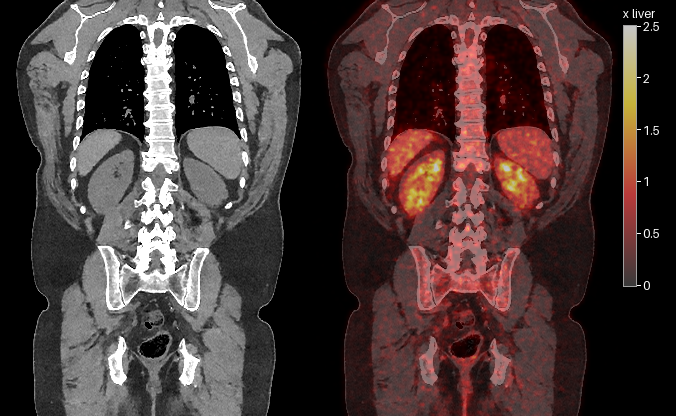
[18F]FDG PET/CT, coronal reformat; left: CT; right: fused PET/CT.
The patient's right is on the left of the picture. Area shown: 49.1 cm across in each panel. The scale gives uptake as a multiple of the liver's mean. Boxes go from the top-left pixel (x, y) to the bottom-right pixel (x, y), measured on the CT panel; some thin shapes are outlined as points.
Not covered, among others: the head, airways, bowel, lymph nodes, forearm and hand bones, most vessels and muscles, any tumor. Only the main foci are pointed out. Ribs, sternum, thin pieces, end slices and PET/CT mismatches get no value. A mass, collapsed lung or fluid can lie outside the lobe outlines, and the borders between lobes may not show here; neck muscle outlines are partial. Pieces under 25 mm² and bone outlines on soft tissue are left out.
The plane lies in the back part of the trunk.
Left kidney, (182, 157) to (227, 205), about 1.4 x liver. The right kidney is at (87, 149) to (133, 211), about 1.3 x liver. The liver is at (77, 129) to (120, 175), here 1.0 times the whole liver's mean. Lower lobe of the left lung (173, 35) to (239, 138): about 0.2 x liver. The lower lobe of the right lung is at (81, 65) to (143, 139), about 0.2 x liver. Upper lobe of the left lung (177, 24) to (228, 83): about 0.2 x liver. The upper lobe of the right lung is at (87, 24) to (141, 88), about 0.2 x liver. Spleen, (187, 126) to (241, 178), about 0.8 x liver. The left paraspinal muscles are at (174, 211) to (194, 250) and (164, 0) to (182, 20), about 0.3 x liver. Right paraspinal muscles (138, 0) to (157, 21): about 0.3 x liver. Left gluteus maximus (198, 286) to (243, 415): about 0.2 x liver. The right gluteus maximus is at (61, 285) to (104, 415), about 0.2 x liver. The left gluteus medius is at (201, 255) to (222, 318), about 0.2 x liver. The right gluteus medius is at (82, 251) to (104, 314), about 0.2 x liver. Left iliac bone, (183, 247) to (208, 310), about 0.6 x liver. Left pelvic bone (178, 337) to (199, 385): about 0.4 x liver. Right iliac bone, (98, 246) to (123, 310), about 0.6 x liver. The right pelvic bone is at (108, 335) to (126, 385), about 0.3 x liver. The sacrum is at (119, 264) to (186, 305), about 0.6 x liver. Left scapula outline (210, 1) (212, 2) (214, 2) (214, 3) (217, 5) (222, 5) (223, 6) (233, 6) (234, 5) (236, 5) (238, 3) (238, 2) (240, 1) (242, 1) (244, 2) (244, 6) (243, 8) (240, 8) (235, 12) (235, 18) (238, 21) (238, 23) (242, 27) (242, 29) (244, 31) (244, 35) (246, 36) (246, 46) (247, 47) (247, 49) (249, 50) (249, 53) (253, 55) (256, 59) (256, 61) (257, 62) (257, 65) (256, 66) (256, 69) (255, 71) (252, 71) (252, 70) (250, 68) (250, 65) (248, 64) (248, 57) (247, 56) (247, 47) (245, 46) (245, 39) (244, 38) (244, 35) (239, 25) (237, 23) (237, 22) (234, 19) (233, 19) (233, 16) (231, 15) (231, 14) (229, 13) (229, 12) (226, 9) (224, 8) (219, 8) (218, 6) (214, 6) (210, 3): about 0.4 x liver. Right scapula outline (72, 2) (84, 14) (95, 13) (86, 16) (81, 21) (76, 35) (75, 53) (70, 64) (63, 57) (65, 56) (65, 51) (71, 50) (75, 44) (75, 32) (81, 21) (79, 12) (71, 5): about 0.4 x liver. Vertebrae (parts of 17 levels) (158, 2) to (163, 6) and (157, 12) to (163, 19) and (138, 14) to (178, 30) and (148, 29) to (155, 48) and (157, 30) to (168, 49) and (145, 47) to (167, 63) and (146, 64) to (169, 78) and (145, 77) to (170, 91) and (143, 92) to (174, 106) and (146, 107) to (174, 121) and (143, 122) to (173, 138) and (142, 139) to (175, 156) and (142, 156) to (174, 173) and (142, 179) to (154, 203) and outline (165, 179) (170, 180) (172, 184) (177, 186) (177, 188) (165, 192) (164, 208) (159, 195) and outline (146, 192) (149, 209) (152, 210) (154, 205) (158, 205) (161, 213) (167, 217) (166, 224) (162, 224) (162, 221) (156, 215) (146, 224) (146, 210) (148, 207) (145, 204) (137, 206) (134, 204) (134, 201) (142, 199) and (166, 194) to (173, 205) and (179, 205) to (183, 209) and (167, 211) to (172, 224) and (141, 212) to (145, 223) and (125, 221) to (131, 228) and (142, 224) to (167, 243) and outline (170, 226) (175, 235) (174, 239) (169, 241) (168, 253) (164, 255) (163, 251) (154, 248) (149, 251) (147, 256) (143, 254) (143, 246) (138, 241) (139, 230) (142, 230) (142, 239) (145, 244) (156, 240) (160, 240) (162, 244) (165, 244) (168, 240) and (129, 246) to (149, 265) and (161, 249) to (177, 265) and (122, 255) to (127, 258): about 0.7 x liver. The right ribs are at (124, 15) to (138, 23) and (96, 29) to (109, 41) and (140, 31) to (144, 36) and (142, 42) to (146, 51) and (87, 51) to (94, 61) and (142, 57) to (143, 63) and (81, 70) to (87, 79) and (77, 85) to (84, 94) and (77, 100) to (83, 110) and (76, 116) to (81, 130) and (73, 136) to (78, 150) and (70, 159) to (74, 171) and (70, 180) to (74, 189) and (80, 206) to (83, 213). Left ribs at (178, 16) to (192, 24) and (208, 25) to (221, 35) and (168, 31) to (174, 38) and (167, 44) to (171, 53) and (223, 47) to (230, 55) and (226, 62) to (234, 70) and (230, 77) to (238, 85) and (233, 92) to (239, 103) and (236, 109) to (243, 120) and (240, 129) to (246, 141) and (242, 152) to (247, 165) and (175, 166) to (177, 169) and (240, 179) to (244, 186) and (225, 202) to (231, 209).
On PET there is increased uptake at (191, 165) to (198, 170), (197, 186) to (202, 189) and (206, 169) to (213, 180), in or next to the left kidney (highest among them: peak above the display maximum of 2.5 x liver). On PET there is increased uptake at (107, 199) to (110, 203), (117, 177) to (120, 179) and (121, 161) to (128, 171), in or next to the right kidney (brightest of these: peak above the display maximum of 2.5 x liver).